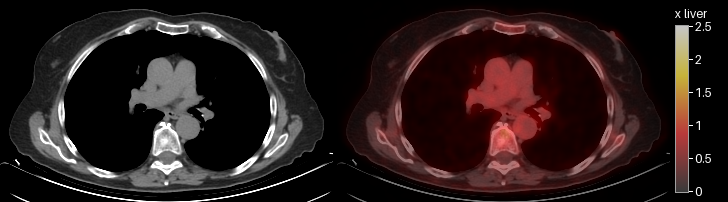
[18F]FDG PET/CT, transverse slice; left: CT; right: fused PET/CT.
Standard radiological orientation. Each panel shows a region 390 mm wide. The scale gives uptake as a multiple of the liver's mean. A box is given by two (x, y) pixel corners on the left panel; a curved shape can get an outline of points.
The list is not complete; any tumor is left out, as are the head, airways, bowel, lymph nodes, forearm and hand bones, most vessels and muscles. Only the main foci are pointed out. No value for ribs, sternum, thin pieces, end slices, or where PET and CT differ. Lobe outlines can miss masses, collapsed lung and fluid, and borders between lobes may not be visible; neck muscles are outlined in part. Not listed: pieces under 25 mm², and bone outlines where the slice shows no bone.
Thoracic level.
[{"structure": "left lower lobe", "location": "(186, 97)-(269, 169)", "uptake": "mean uptake 0.2 times the liver's"}, {"structure": "right lower lobe", "location": "(65, 105)-(162, 170)", "uptake": "mean uptake 0.2 times the liver's"}, {"structure": "left upper lobe", "location": "(176, 34)-(267, 110)", "uptake": "mean uptake 0.2 times the liver's"}, {"structure": "right upper lobe", "location": "(64, 30)-(176, 118)", "uptake": "mean uptake 0.2 times the liver's"}, {"structure": "aorta", "location": "(147, 57)-(172, 83) and (176, 115)-(199, 139)", "uptake": "mean uptake 0.7 times the liver's"}, {"structure": "pulmonary artery", "location": "outline (183, 60) (193, 64) (194, 76) (167, 103) (151, 106) (134, 101) (137, 95) (151, 93) (167, 84) (173, 77) (175, 66) and (204, 110)-(212, 118)", "uptake": "mean uptake 0.7 times the liver's"}, {"structure": "left deep back muscles", "location": "(171, 170)-(200, 182)", "uptake": "mean uptake 0.3 times the liver's"}, {"structure": "right deep back muscles", "location": "(134, 170)-(162, 183)", "uptake": "mean uptake 0.3 times the liver's"}, {"structure": "left scapula", "location": "(266, 134)-(287, 156)"}, {"structure": "right scapula", "location": "(39, 129)-(75, 162)"}, {"structure": "sternum", "location": "(155, 22)-(188, 34)"}, {"structure": "vertebra", "location": "(153, 128)-(180, 155) and (151, 161)-(181, 173)", "uptake": "mean uptake 0.9 times the liver's"}, {"structure": "right ribs", "location": "(119, 30)-(127, 34) and (68, 48)-(91, 80) and (59, 102)-(63, 125) and (64, 137)-(76, 155) and (89, 168)-(115, 177)"}, {"structure": "left ribs", "location": "(217, 35)-(226, 40) and (249, 55)-(266, 78) and (270, 97)-(275, 116) and (263, 126)-(273, 147) and (232, 157)-(256, 174)"}]